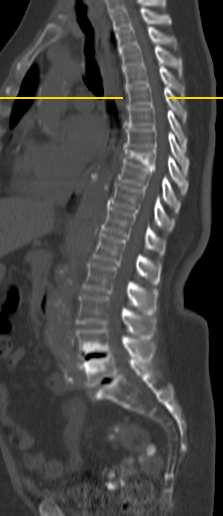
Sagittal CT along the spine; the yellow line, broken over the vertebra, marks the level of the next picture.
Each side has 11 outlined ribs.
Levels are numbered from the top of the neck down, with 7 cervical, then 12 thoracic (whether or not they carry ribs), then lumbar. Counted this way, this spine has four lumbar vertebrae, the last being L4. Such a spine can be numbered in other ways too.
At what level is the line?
The slice is at T5.
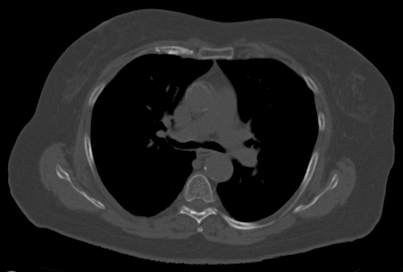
Axial CT, bone window.
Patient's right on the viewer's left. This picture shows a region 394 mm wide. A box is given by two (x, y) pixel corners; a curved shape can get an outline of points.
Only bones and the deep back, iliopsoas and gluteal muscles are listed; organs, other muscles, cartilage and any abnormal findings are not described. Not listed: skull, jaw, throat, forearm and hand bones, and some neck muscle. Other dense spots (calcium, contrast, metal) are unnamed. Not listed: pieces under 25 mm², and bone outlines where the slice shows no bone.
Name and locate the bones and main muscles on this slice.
| Structure | Location |
|---|---|
| T5 vertebra | (184, 174)-(212, 202) and (179, 207)-(215, 222) |
| left 4th rib | (303, 74)-(317, 93) |
| left 5th rib | (318, 114)-(323, 130) |
| left 6th rib | (215, 207)-(274, 229) and (284, 152)-(317, 213) |
| right 4th rib | (89, 84)-(103, 105) |
| right 5th rib | (84, 135)-(92, 171) |
| sternum | (198, 47)-(233, 58) |
| left scapula | (295, 175)-(337, 211) |
| right scapula | (56, 165)-(103, 208) |
| left deep back muscles | (204, 218)-(231, 236) |
| right deep back muscles | (163, 217)-(194, 233) |